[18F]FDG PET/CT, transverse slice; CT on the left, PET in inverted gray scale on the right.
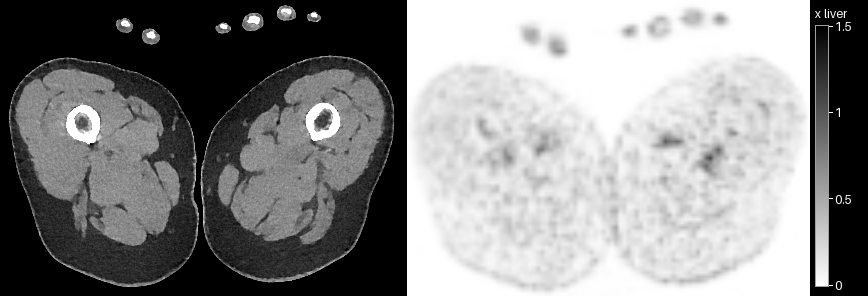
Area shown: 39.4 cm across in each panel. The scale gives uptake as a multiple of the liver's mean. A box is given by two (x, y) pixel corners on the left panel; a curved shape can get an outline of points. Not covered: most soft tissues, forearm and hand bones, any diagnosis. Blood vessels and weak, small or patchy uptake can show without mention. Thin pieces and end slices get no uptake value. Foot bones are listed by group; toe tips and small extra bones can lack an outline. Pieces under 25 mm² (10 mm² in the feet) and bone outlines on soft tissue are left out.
Thighs.
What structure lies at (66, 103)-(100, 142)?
Right femur, mean uptake 0.3 times the liver's.
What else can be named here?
Left femur: (305, 101)-(340, 139); mean uptake 0.2 times the liver's